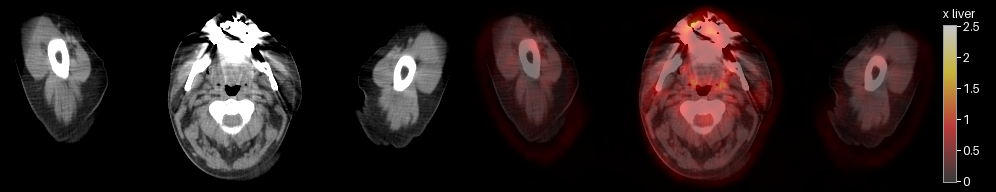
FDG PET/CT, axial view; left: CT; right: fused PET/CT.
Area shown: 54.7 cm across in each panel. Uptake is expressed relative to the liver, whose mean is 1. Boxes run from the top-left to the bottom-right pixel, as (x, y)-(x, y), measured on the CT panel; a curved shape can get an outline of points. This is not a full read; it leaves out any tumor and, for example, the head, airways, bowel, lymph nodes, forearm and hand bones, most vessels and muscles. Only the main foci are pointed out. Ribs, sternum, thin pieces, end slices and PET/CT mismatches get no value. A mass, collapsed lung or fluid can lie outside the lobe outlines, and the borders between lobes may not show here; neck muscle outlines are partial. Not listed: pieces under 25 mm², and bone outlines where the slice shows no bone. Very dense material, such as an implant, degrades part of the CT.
Level of the upper cervical spine.
On this slice:
- Left humerus: (394, 56)-(414, 90); mean uptake 0.3 times the liver's
- Right humerus: (49, 39)-(68, 77); mean uptake 0.2 times the liver's
- Cervical vertebrae (parts of two levels): (209, 99)-(253, 122) and (234, 128)-(240, 132); mean uptake 0.6 times the liver's